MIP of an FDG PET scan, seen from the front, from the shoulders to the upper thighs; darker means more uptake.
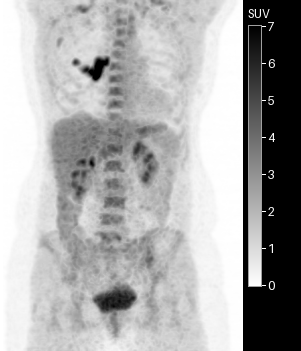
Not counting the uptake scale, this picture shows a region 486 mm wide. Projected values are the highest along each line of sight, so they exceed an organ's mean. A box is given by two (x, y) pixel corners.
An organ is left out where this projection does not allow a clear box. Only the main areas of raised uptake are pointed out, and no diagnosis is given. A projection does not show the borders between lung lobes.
Visible uptake, head to foot:
- Liver: (49, 112)-(158, 198); projected value about SUV 3.2
- Spleen: (138, 124)-(182, 165); projected value about SUV 2.3
- Left kidney: (128, 137)-(161, 197); peak SUV 5.8 in this picture
- Right kidney: (62, 154)-(100, 212); peak over SUV 7, where the scale ends
- Urinary bladder: (91, 286)-(137, 314); peak SUV 6.8 in this picture
Increased uptake in the right lung field, in or next to the right lower lobe covers (80, 56)-(109, 81) (peak over SUV 7, where the scale ends). Focal uptake in the right lung field, in or next to the right upper lobe, at (72, 59)-(79, 65): peak SUV 5.7 in this picture. Focal uptake in the lower neck or upper chest, right of the midline, at (77, 5)-(87, 12): peak SUV 4.6 in this picture.